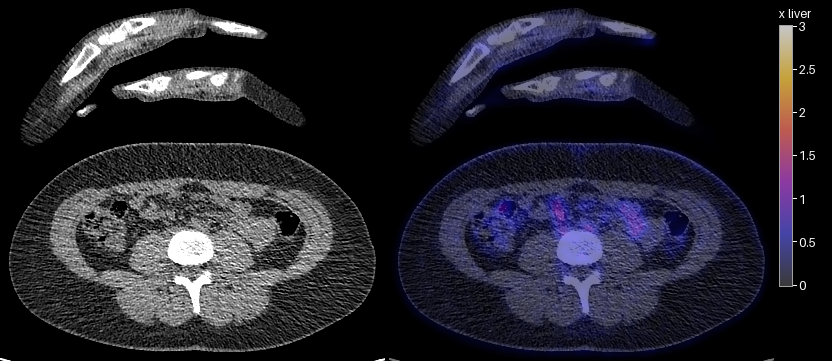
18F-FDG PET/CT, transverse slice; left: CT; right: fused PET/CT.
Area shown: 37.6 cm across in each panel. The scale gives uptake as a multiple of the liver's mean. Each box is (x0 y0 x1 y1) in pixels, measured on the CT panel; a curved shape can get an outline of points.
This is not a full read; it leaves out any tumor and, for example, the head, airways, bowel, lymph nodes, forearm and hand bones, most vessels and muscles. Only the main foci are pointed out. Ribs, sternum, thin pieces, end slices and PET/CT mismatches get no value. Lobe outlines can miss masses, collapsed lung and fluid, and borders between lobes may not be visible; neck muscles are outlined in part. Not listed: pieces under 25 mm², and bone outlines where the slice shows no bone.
The slice passes through the abdomen.
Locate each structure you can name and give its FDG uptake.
| Structure | Location | Uptake |
|---|---|---|
| left common iliac artery | (200 221 207 228) | - |
| right common iliac artery | (190 218 199 225) | - |
| left paraspinal muscles | (202 278 264 324) | about 0.2 x liver |
| right paraspinal muscles | (120 285 190 322) | about 0.2 x liver |
| left psoas muscle | (214 231 250 268) | about 0.2 x liver |
| right psoas muscle | (130 234 167 273) | about 0.2 x liver |
| vertebra | (168 231 212 264) and outline 200,275 206,275 209,282 199,286 198,311 196,311 190,291 186,285 177,284 176,277 187,278 192,283 | - |